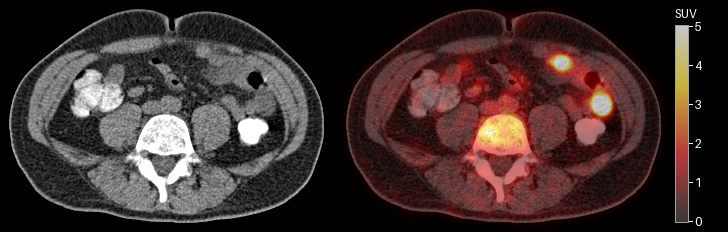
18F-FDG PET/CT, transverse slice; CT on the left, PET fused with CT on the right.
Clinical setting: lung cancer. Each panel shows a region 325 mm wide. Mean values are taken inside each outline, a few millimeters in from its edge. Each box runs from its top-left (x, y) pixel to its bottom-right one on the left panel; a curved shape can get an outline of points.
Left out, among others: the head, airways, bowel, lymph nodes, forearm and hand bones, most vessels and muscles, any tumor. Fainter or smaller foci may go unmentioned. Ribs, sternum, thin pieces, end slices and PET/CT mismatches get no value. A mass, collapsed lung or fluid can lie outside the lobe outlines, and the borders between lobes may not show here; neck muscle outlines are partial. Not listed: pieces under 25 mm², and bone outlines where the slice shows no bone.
Abdominal level.
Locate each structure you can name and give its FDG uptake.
The left common iliac artery is at (170, 99) to (181, 111). Right common iliac artery at (159, 96) to (172, 107). Left deep back muscles, (171, 171) to (232, 212), SUVmean 0.7. Right deep back muscles, (91, 165) to (155, 208), SUVmean 0.7. Left psoas (193, 105) to (229, 150): SUVmean 0.7. Right psoas, (101, 105) to (140, 147), SUVmean 0.7. Vertebra (138, 116) to (192, 155) and outline (145, 160) (152, 166) (155, 176) (164, 179) (166, 196) (163, 201) (161, 201) (158, 186) (142, 175) (139, 170) (139, 165) and (168, 162) to (189, 182): SUVmean 3.0.
Further areas of uptake in the abdomen or pelvis: (255, 94) to (273, 114) and (216, 56) to (231, 69); brightest of these: peak above SUV 5, the top of the scale.